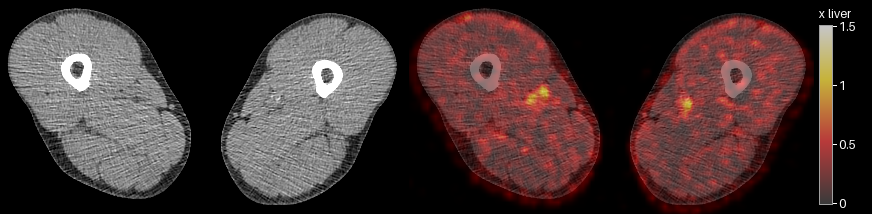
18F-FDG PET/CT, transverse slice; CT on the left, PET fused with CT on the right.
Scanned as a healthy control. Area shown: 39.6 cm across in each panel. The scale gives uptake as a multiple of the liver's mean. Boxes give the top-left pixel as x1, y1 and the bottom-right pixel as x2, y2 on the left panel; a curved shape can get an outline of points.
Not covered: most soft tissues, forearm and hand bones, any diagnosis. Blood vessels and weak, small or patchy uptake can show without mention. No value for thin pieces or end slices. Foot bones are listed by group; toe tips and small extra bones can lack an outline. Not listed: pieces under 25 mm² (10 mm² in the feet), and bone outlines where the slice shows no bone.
The slice passes through the thighs.
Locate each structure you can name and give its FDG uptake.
The left femur is at x1=312 y1=59 x2=342 y2=97, mean uptake 0.2 times the liver's. The right femur is at x1=61 y1=53 x2=91 y2=91, mean uptake 0.2 times the liver's.